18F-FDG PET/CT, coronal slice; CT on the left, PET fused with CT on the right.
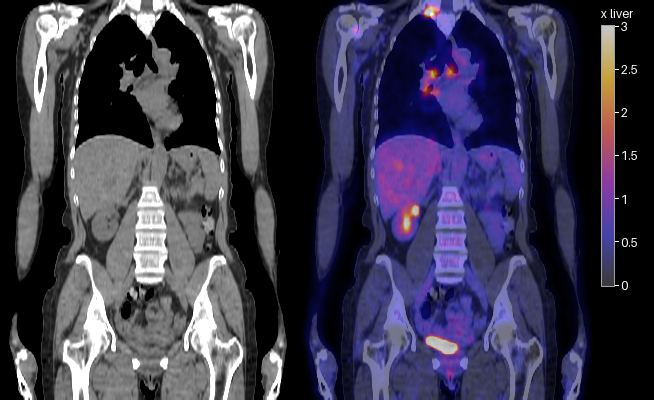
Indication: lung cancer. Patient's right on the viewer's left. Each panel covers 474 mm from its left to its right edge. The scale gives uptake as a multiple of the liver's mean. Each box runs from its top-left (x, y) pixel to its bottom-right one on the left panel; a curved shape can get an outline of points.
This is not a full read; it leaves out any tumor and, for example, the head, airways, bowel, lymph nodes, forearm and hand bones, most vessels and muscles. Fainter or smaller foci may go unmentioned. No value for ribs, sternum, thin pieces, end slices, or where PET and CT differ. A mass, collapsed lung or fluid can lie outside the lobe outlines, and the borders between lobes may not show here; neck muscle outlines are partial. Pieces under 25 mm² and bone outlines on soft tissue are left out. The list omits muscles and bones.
The plane lies in the middle of the trunk.
Outlined structures:
Left adrenal gland: (169, 162) to (177, 177)
Right adrenal gland: (133, 166) to (140, 177)
Urinary bladder: (127, 337) to (170, 352); peak above 3 times the liver's mean, the top of the scale
Right kidney: (92, 206) to (117, 240); mean uptake 1.4 times the liver's
Liver: (75, 134) to (148, 221); mean uptake on this slice 1.0 times the whole liver's mean
Left lower lobe: (165, 91) to (219, 152); mean uptake 0.3 times the liver's
Right lower lobe: (75, 87) to (151, 146); mean uptake 0.3 times the liver's
Right middle lobe: (99, 81) to (121, 96)
Left upper lobe: (152, 12) to (214, 102); mean uptake 0.3 times the liver's
Right upper lobe: (79, 16) to (144, 90); mean uptake 0.2 times the liver's
Spleen: (196, 150) to (219, 199); mean uptake 0.7 times the liver's
Stomach: (171, 147) to (195, 171); mean uptake 0.9 times the liver's
Myocardium: (163, 112) to (182, 130)
Left atrium: (138, 84) to (166, 118); mean uptake 0.7 times the liver's
Aorta: (151, 144) to (167, 183) and (155, 50) to (170, 61); mean uptake 0.8 times the liver's
Left iliac vein: outline (165, 266) (167, 266) (181, 287) (187, 303) (186, 308) (182, 308) (179, 297) (167, 280)
Right iliac vein: outline (130, 272) (132, 272) (133, 275) (131, 283) (127, 287) (120, 305) (116, 308) (116, 297)
Inferior vena cava: (138, 153) to (142, 161)
Pulmonary artery: (125, 75) to (140, 83) and (160, 66) to (171, 74)
On PET there is increased uptake at (125, 337) to (157, 352), in or next to the urinary bladder (peak above 3 times the liver's mean, the top of the scale). On PET there is increased uptake at (103, 216) to (110, 230) and (111, 206) to (118, 215), in or next to the right kidney (highest among them: peak above 3 times the liver's mean, the top of the scale).
There is a focus of increased uptake in the lower neck, right of the midline, next to the spine and the right upper lobe (peak above 3 times the liver's mean, the top of the scale), at (123, 6) to (138, 18). A focus of increased uptake lies in the chest, right of the midline, next to the pulmonary artery, at (128, 69) to (137, 77); peak uptake 2.8 times the liver's mean. Focal uptake in the chest, near the midline, at (146, 66) to (155, 77): peak uptake 2.3 times the liver's mean. There is a focus of increased uptake in the chest, right of the midline, next to the right lower lobe and the pulmonary artery (peak uptake 2.0 times the liver's mean), at (123, 84) to (136, 96).